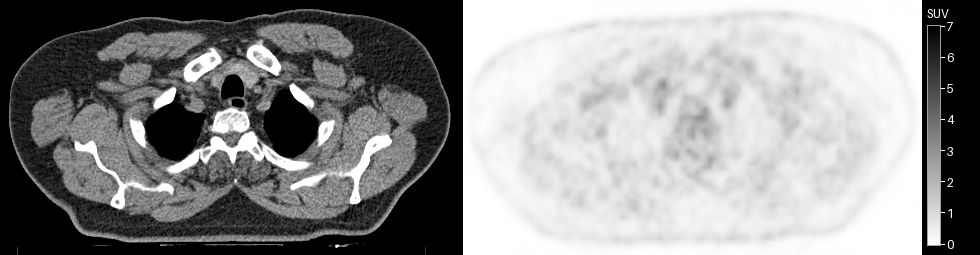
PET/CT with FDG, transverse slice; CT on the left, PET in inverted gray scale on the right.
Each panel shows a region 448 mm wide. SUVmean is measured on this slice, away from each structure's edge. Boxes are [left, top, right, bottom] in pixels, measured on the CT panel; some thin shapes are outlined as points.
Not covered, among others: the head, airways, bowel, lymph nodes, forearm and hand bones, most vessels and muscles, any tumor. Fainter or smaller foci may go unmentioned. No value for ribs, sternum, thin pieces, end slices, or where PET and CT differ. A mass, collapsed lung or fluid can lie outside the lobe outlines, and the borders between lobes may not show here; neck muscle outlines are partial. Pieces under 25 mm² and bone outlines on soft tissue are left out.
The slice passes through the thoracic inlet.
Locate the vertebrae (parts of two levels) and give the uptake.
At [213, 108, 249, 131] and [240, 134, 250, 141] and [200, 137, 222, 161] and [216, 140, 252, 162] and [248, 142, 262, 159]; mean SUV 2.1.
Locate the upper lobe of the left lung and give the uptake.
At [265, 92, 315, 155]; mean SUV 0.6.
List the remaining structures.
Upper lobe of the right lung: [148, 103, 202, 158]; mean SUV 0.6
Left ribs: [291, 85, 312, 107] and [319, 122, 332, 144] and outline 262,144 280,157 291,162 306,163 306,165 295,168 282,167 266,158
Right lobe of the thyroid: [211, 63, 234, 87]
Left lobe of the thyroid: [235, 62, 258, 87]; mean SUV 1.3
Left clavicle: [248, 45, 280, 73]; mean SUV 1.4
Right scapula: outline 90,141 95,144 102,164 124,184 166,183 171,192 125,194 123,206 113,206 111,201 118,189 115,178 98,166 92,154 75,147 76,142; mean SUV 0.9
Left paraspinal muscles: [237, 152, 269, 181]; mean SUV 1.2
Left scapula: outline 379,133 387,134 391,141 370,156 359,180 357,202 350,201 354,187 352,181 314,181 293,188 306,178 348,172 359,160 367,141; mean SUV 0.7
Right clavicle: [182, 51, 219, 80]; mean SUV 1.3
Right ribs: [154, 89, 175, 108] and [131, 122, 145, 145] and [170, 149, 201, 170]
Right paraspinal muscles: [197, 151, 229, 185]; mean SUV 1.0